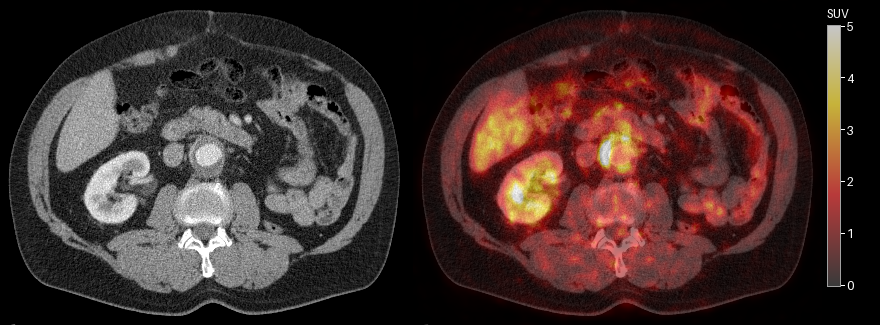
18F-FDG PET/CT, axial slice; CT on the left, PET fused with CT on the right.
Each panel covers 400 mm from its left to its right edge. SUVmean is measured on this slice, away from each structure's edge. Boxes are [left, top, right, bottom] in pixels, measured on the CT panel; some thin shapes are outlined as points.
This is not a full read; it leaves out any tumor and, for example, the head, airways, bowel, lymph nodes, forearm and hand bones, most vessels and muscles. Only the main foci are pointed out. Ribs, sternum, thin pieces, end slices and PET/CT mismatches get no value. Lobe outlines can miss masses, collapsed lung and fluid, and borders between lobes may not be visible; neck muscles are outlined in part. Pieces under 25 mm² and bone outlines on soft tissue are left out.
Abdomen.
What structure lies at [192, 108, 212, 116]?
Pancreas.
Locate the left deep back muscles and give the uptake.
At [215, 240, 285, 285]; SUVmean 0.8.
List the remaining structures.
Liver: [56, 71, 117, 171]; SUVmean 2.4
Vertebrae (parts of two levels): [201, 185, 223, 196] and [183, 186, 198, 199] and [184, 215, 220, 222] and [218, 228, 231, 245] and [178, 229, 191, 247] and outline 192,237 200,241 204,249 209,248 210,240 215,237 225,243 208,252 212,266 209,276 204,276 203,273 203,255 195,248 186,247 187,241
Right deep back muscles: [119, 245, 198, 287]; SUVmean 1.0
Aorta: [190, 137, 225, 174]; SUVmean 2.7 outside the focus
Inferior vena cava: [163, 143, 183, 167]; SUVmean 1.5
Right psoas: [149, 186, 174, 231]; SUVmean 1.1
Left psoas: [233, 185, 258, 228]; SUVmean 0.9
Right kidney: [84, 151, 149, 222]; SUVmean 3.0
On PET there is increased uptake at [99, 184, 109, 202], in or next to the right kidney (peak above SUV 5, the top of the scale).
A focus of increased uptake lies at the edge of the aorta, at [187, 140, 197, 164]; peak above SUV 5, the top of the scale.